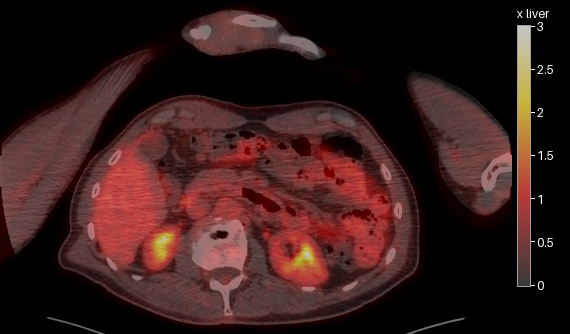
FDG PET/CT, axial slice; PET fused with CT.
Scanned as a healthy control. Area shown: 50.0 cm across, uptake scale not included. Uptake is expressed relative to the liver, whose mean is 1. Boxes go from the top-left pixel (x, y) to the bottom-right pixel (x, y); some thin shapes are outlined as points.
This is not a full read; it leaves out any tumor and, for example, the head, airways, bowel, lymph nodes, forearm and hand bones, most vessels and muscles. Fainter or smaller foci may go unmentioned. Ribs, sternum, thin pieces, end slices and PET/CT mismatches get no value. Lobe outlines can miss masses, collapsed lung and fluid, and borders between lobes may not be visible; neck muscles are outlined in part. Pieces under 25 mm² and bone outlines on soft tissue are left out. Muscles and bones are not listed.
Abdominal level.
Gallbladder (138, 131) to (168, 159): mean uptake 0.5 times the liver's. Left kidney, (269, 231) to (329, 283), mean uptake 1.3 times the liver's. The right kidney is at (143, 228) to (178, 271), mean uptake 1.6 times the liver's. Liver (95, 140) to (169, 265): mean uptake on this slice 1.0 times the whole liver's mean. The pancreas is at (196, 168) to (235, 191), mean uptake 0.6 times the liver's. The aorta is at (216, 198) to (240, 219), mean uptake 0.8 times the liver's. The inferior vena cava is at (186, 198) to (209, 219), mean uptake 0.7 times the liver's.
Increased uptake in or close to the left kidney lies at (297, 247) to (312, 263); peak uptake 2.8 times the liver's mean. On PET there is increased uptake at (156, 234) to (169, 255), in or next to the right kidney (peak uptake 2.7 times the liver's mean).